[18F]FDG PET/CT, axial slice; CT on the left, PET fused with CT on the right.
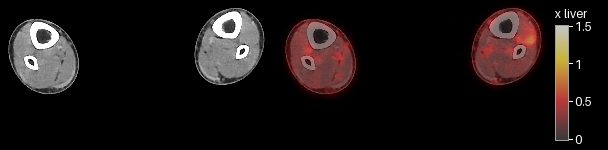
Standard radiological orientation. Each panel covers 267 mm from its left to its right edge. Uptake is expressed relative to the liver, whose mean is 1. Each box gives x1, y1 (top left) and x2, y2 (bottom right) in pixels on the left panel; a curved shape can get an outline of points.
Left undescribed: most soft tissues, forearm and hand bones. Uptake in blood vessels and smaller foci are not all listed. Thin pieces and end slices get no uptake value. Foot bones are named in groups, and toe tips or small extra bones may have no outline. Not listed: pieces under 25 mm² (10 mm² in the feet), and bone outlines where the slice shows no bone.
Lower legs.
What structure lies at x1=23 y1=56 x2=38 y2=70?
Right fibula.
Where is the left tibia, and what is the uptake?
At x1=212 y1=11 x2=242 y2=38; mean uptake 0.1 times the liver's.
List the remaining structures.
Right tibia: x1=29 y1=22 x2=58 y2=48; mean uptake 0.1 times the liver's
Left fibula: x1=237 y1=45 x2=248 y2=58